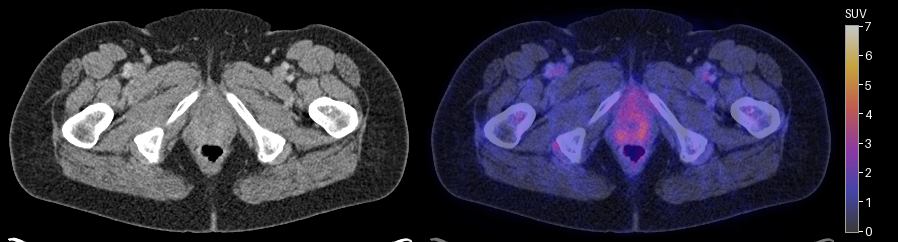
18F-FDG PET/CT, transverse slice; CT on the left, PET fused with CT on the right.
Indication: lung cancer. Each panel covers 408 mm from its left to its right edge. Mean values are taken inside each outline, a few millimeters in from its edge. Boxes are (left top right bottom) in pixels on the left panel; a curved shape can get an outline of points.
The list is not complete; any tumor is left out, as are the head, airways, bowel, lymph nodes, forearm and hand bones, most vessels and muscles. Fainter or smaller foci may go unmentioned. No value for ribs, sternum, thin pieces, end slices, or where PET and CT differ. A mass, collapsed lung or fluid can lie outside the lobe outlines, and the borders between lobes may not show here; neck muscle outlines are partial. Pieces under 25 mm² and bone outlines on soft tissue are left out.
Pelvis.
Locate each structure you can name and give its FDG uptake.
Left gluteus maximus (238 143 357 202): SUVmean about 0.6. The right gluteus maximus is at (61 149 186 199), SUVmean about 0.8. The left iliopsoas is at (298 79 319 98), SUVmean about 1.1. The right iliopsoas is at (99 79 120 101), SUVmean about 1.2. Left inferior pubic (ischiopubic) ramus and ischium, outline 224,93 239,99 259,127 284,139 281,152 272,161 260,160 256,139, SUVmean about 1.4. Right ischium (134 128 163 161): SUVmean about 1.4. The right inferior pubic (ischiopubic) ramus is at outline 194,91 196,91 195,100 172,123 167,124 177,104 187,96 192,95. The left femur is at (309 97 358 137), SUVmean about 1.4. The right femur is at (63 103 113 147), SUVmean about 1.3.